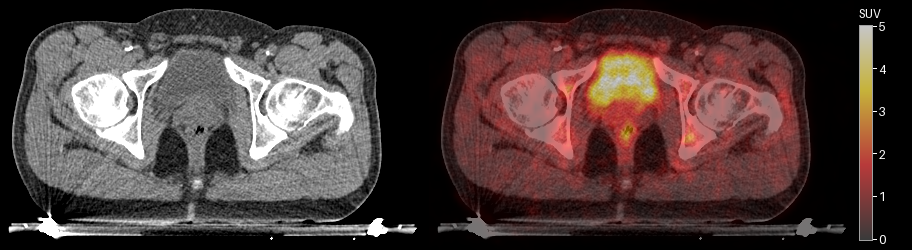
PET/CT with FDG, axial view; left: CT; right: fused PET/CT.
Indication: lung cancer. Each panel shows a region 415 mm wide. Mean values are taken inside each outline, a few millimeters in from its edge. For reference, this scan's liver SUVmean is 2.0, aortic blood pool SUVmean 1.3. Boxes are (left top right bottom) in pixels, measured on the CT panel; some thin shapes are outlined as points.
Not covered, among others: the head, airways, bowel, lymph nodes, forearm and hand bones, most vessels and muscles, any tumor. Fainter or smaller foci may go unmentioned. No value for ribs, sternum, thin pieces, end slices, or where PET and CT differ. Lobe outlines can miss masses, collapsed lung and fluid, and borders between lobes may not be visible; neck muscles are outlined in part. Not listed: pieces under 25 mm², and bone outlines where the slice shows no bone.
Pelvis.
Bladder, (156 50 232 105), peak above the display maximum of SUV 5. The left femoral artery is at (267 45 277 55). Right external iliac or femoral artery: (122 40 132 50). Left femoral vein at (254 49 266 64). Right femoral vein at (131 45 143 58). The left gluteus maximus is at (213 136 366 199), mean SUV 0.7. Right gluteus maximus (27 120 175 199): mean SUV 0.7. The right gluteus medius is at (34 60 61 138), mean SUV 0.8. The right gluteus minimus is at outline 54,86 61,105 78,122 81,130 65,124 54,113 50,99 50,92. Left iliopsoas muscle, (274 45 320 79), mean SUV 1.0. The right iliopsoas muscle is at (88 37 124 65), mean SUV 1.0. The left acetabulum, superior pubic ramus and ischium are at outline 223,58 267,79 268,86 259,99 259,109 268,118 284,125 287,131 284,140 256,160 249,153 254,130 249,91 229,75, mean SUV 1.5. The right pelvic bone around the acetabulum is at outline 165,59 167,66 162,74 144,91 139,122 144,155 137,158 122,144 100,137 97,128 124,118 137,101 134,91 122,80 123,73 148,70, mean SUV 1.3. Coccyx or lowest sacrum: (194 181 201 187). Left femur, (266 78 353 133), mean SUV 0.8. Right femur (71 73 128 127): mean SUV 0.8.